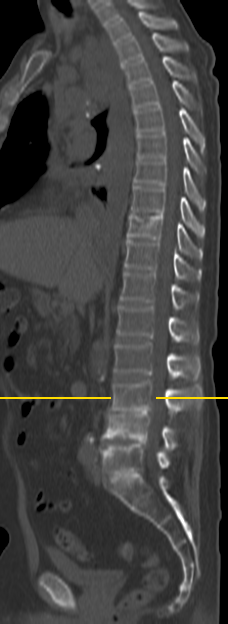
Sagittal CT along the spine; the yellow line, broken over the vertebra, marks the level of the next picture.
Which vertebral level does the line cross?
The slice is at L3.
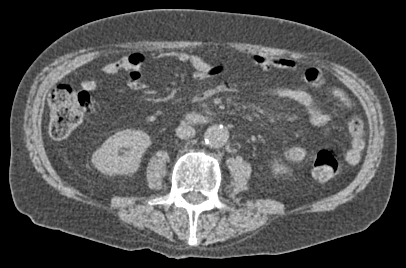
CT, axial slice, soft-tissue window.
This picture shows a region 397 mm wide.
Cross-sectional areas at the third lumbar vertebra:
Visceral fat: 272 cm²
Subcutaneous fat: 224 cm², mean density -104 HU
Skeletal muscle: 112 cm², mean density 8 HU